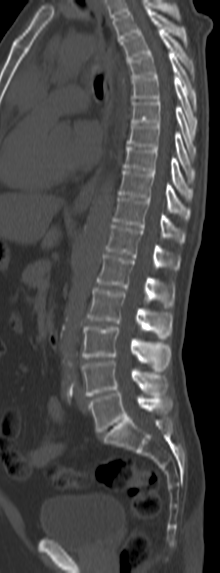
Sagittal CT following the curve of the spine, bone window.
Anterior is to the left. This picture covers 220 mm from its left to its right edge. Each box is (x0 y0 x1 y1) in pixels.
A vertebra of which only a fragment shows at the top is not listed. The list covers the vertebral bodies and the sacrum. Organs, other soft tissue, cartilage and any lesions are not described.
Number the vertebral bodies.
T2 at (107 0 125 14) (only partly shown). The T3 vertebra is at (113 16 136 36). T4: (123 36 147 56). The T5 vertebra is at (131 57 153 77). T6 at (134 78 158 98). The T7 vertebra is at (132 102 159 122). The T8 vertebra is at (131 126 158 146). The T9 vertebra is at (126 150 156 170). The T10 vertebra is at (120 174 153 197). The T11 vertebra is at (115 198 148 224). T12: (108 228 140 254). L1: (98 258 133 287). L2 at (90 291 123 320). L3: (84 327 117 356). The L4 vertebra is at (83 362 116 394). L5 at (90 393 123 430). Sacrum and coccyx: (104 414 184 548).